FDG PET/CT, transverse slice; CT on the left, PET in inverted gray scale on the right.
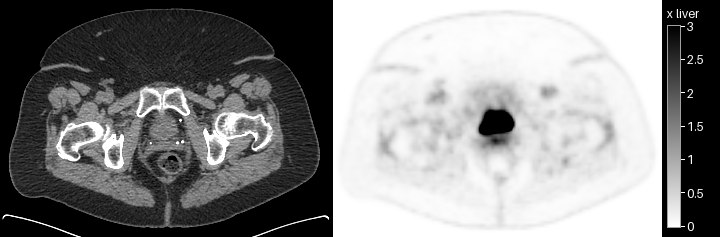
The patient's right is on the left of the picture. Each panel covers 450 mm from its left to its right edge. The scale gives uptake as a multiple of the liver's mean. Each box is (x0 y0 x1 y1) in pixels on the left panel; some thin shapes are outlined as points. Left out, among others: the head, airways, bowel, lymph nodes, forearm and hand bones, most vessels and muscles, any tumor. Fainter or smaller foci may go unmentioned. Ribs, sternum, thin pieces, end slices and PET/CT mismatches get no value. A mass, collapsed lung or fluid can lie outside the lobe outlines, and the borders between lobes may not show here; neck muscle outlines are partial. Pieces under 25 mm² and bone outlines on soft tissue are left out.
Pelvis.
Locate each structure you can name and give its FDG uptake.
[{"structure": "urinary bladder", "location": "(151 113 176 136)", "uptake": "peak over 3 x liver, where the scale ends"}, {"structure": "left femoral artery", "location": "(219 86 221 91)"}, {"structure": "right femoral artery", "location": "(98 92 102 98)"}, {"structure": "left femoral vein", "location": "(208 88 216 97)"}, {"structure": "right femoral vein", "location": "(104 93 112 100)"}, {"structure": "left gluteus maximus", "location": "outline 272,146 278,147 281,156 277,165 264,175 241,184 215,199 188,207 184,204 186,191 206,174 224,169", "uptake": "mean uptake 0.2 times the liver's"}, {"structure": "right gluteus maximus", "location": "(50 160 151 205)", "uptake": "mean uptake 0.2 times the liver's"}, {"structure": "left iliopsoas", "location": "(225 93 247 110)", "uptake": "mean uptake 0.3 times the liver's"}, {"structure": "right iliopsoas", "location": "(79 102 96 116)", "uptake": "mean uptake 0.2 times the liver's"}, {"structure": "left acetabulum and ischium", "location": "(204 128 229 165)", "uptake": "mean uptake 0.4 times the liver's"}, {"structure": "left pubic bone", "location": "(163 88 190 115)", "uptake": "mean uptake 0.9 times the liver's"}, {"structure": "right ischium", "location": "(103 134 123 168)", "uptake": "mean uptake 0.4 times the liver's"}, {"structure": "right pubic bone", "location": "(136 88 160 116)", "uptake": "mean uptake 0.8 times the liver's"}, {"structure": "left femur", "location": "(215 112 272 149)", "uptake": "mean uptake 0.3 times the liver's"}, {"structure": "right femur", "location": "(57 121 110 160)", "uptake": "mean uptake 0.3 times the liver's"}]